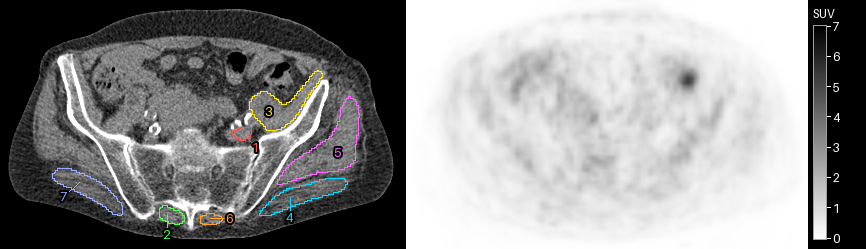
18F-FDG PET/CT, axial view; CT on the left, PET in inverted gray scale on the right.
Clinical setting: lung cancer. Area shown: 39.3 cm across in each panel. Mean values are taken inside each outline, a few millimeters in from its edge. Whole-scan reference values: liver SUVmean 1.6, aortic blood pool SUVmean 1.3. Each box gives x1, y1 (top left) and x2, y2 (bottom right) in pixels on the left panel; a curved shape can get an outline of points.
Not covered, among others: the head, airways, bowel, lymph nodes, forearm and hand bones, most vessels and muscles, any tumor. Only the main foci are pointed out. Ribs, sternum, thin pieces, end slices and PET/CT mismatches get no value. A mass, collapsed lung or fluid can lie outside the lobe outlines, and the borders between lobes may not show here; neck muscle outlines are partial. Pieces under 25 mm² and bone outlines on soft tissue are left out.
Pelvic level.
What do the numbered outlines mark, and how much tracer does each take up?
1: left iliac vein
2: right deep back muscles, SUVmean about 0.7
3: left iliopsoas, SUVmean about 0.9
4: left gluteus maximus, SUVmean about 0.5
5: left gluteus medius, SUVmean about 0.9
6: left deep back muscles
7: right gluteus maximus, SUVmean about 0.5
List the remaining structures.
Left iliac artery: x1=245 y1=113 x2=254 y2=124
Right iliac artery: x1=145 y1=108 x2=154 y2=118
Right iliac vein: x1=140 y1=116 x2=151 y2=126
Right gluteus medius: x1=34 y1=99 x2=105 y2=175; SUVmean about 0.6
Left gluteus minimus: outline 332,90 341,90 345,98 328,134 318,143 299,151 299,145 319,127 326,99; SUVmean about 0.6
Right gluteus minimus: outline 55,79 61,82 68,117 87,141 75,137 58,120 54,104; SUVmean about 0.5
Right iliopsoas: x1=83 y1=85 x2=145 y2=132; SUVmean about 0.9
Left ilium: outline 323,79 327,81 328,89 318,126 310,137 291,150 261,200 247,214 239,215 239,205 249,186 246,183 249,170 257,158 254,145 262,136 287,127 300,114 312,91; SUVmean about 1.4
Right ilium: outline 66,53 73,59 88,117 103,130 130,139 128,158 144,192 145,204 151,210 145,218 137,217 131,211 118,191 100,148 69,117 68,93 57,63 57,59; SUVmean about 1.2
Sacrum: x1=128 y1=128 x2=256 y2=226; SUVmean about 1.1
Further areas of uptake in the abdomen or pelvis: x1=276 y1=74 x2=287 y2=85; peak SUV 5.3 in this picture.